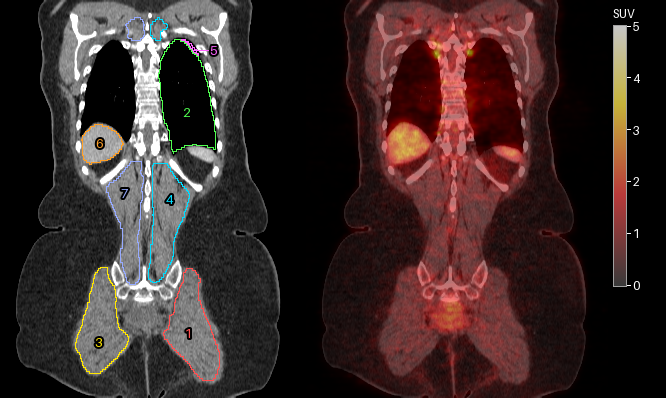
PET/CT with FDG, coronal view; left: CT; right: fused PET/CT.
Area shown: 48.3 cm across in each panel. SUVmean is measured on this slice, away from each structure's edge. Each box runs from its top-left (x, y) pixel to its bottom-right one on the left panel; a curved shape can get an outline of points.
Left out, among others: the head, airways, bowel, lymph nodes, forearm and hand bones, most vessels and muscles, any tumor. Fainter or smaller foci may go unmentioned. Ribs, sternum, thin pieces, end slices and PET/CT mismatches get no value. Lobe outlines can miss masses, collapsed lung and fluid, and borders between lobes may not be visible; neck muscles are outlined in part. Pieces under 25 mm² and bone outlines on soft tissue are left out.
The plane lies in the back part of the trunk.
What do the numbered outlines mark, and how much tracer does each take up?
1: left gluteus maximus, mean SUV 0.8
2: lower lobe of the left lung, mean SUV 0.9
3: right gluteus maximus, mean SUV 0.8
4: left paraspinal muscles, mean SUV 0.8
5: upper lobe of the left lung
6: liver, mean SUV 2.7
7: right paraspinal muscles, mean SUV 0.8
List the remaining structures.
Lower lobe of the right lung: (81, 45) to (133, 140); mean SUV 0.8
Upper lobe of the right lung: (98, 41) to (119, 55)
Spleen: (188, 146) to (214, 162); mean SUV 2.0
Left iliac bone: (166, 261) to (181, 286); mean SUV 1.3
Right iliac bone: (111, 261) to (122, 284); mean SUV 1.2
Sacrum: (117, 274) to (171, 301); mean SUV 1.4
Left scapula: outline (220, 13) (225, 13) (225, 20) (217, 36) (217, 42) (222, 54) (222, 76) (219, 80) (219, 47) (215, 38) (202, 31) (202, 28) (216, 30) (219, 25)
Right scapula: outline (71, 13) (73, 13) (77, 17) (77, 31) (79, 34) (81, 34) (82, 36) (90, 36) (94, 32) (94, 35) (92, 37) (85, 38) (78, 45) (75, 54) (75, 63) (78, 71) (78, 76) (76, 80) (74, 68) (75, 51) (78, 41) (72, 29) (70, 18); mean SUV 0.9
Vertebrae (parts of 12 levels): (145, 23) to (148, 29) and (161, 32) to (165, 37) and (141, 34) to (152, 44) and (131, 43) to (143, 52) and (148, 43) to (160, 53) and (149, 54) to (154, 72) and (136, 56) to (141, 72) and (136, 73) to (156, 85) and (136, 88) to (157, 102) and (138, 103) to (158, 115) and (138, 118) to (146, 129) and (149, 118) to (157, 129) and (134, 133) to (144, 155) and (152, 133) to (159, 155) and (157, 156) to (161, 160) and (145, 161) to (149, 177) and (145, 180) to (149, 194) and (143, 197) to (149, 209); mean SUV 1.6
Right ribs: (108, 30) to (112, 33) and (122, 41) to (129, 48) and (89, 45) to (100, 55) and (131, 56) to (135, 65) and (84, 66) to (89, 76) and (134, 69) to (135, 78) and (81, 84) to (86, 93) and (79, 101) to (84, 112) and (134, 115) to (137, 123) and (76, 120) to (80, 129) and (130, 135) to (134, 142) and (75, 141) to (79, 151) and outline (123, 160) (124, 164) (116, 174) (110, 177) (107, 181) (100, 181) (103, 176) (113, 171) (118, 166) (120, 161) and (82, 167) to (86, 174)
Left ribs: (176, 28) to (193, 35) and (161, 43) to (167, 48) and (196, 45) to (205, 55) and (155, 54) to (159, 65) and (204, 64) to (211, 72) and (155, 69) to (157, 76) and (209, 81) to (214, 91) and (211, 98) to (215, 108) and (158, 115) to (160, 123) and (215, 118) to (217, 127) and (161, 133) to (166, 140) and (218, 141) to (220, 151) and outline (170, 160) (174, 161) (178, 170) (189, 182) (192, 182) (193, 184) (200, 184) (200, 189) (195, 189) (188, 181) (183, 179) (182, 176) (178, 174) (169, 164) and (213, 167) to (217, 175)